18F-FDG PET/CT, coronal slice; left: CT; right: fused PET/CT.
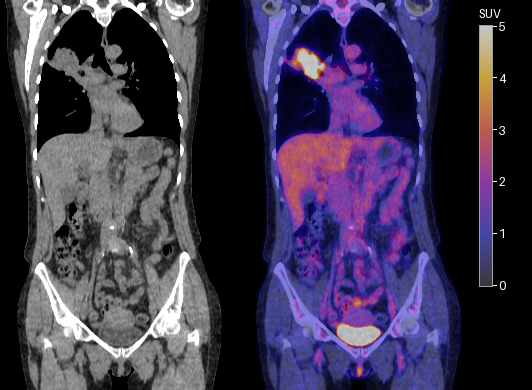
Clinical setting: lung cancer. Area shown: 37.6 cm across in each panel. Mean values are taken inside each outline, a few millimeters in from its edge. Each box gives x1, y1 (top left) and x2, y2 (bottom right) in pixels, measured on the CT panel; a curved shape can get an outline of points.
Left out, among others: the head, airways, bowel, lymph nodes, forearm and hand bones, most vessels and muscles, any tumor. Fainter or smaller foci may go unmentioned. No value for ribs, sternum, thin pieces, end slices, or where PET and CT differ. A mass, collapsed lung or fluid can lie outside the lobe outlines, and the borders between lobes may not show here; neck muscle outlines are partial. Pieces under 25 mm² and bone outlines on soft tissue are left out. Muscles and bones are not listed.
The plane lies in the middle of the trunk.
Structures:
Urinary bladder: x1=98 y1=324 x2=141 y2=345; peak above SUV 5, the top of the scale
Gallbladder: x1=61 y1=184 x2=75 y2=204; SUVmean 1.2, below the liver
Liver: x1=37 y1=135 x2=114 y2=232; SUVmean 2.6
Left lower lobe: x1=124 y1=100 x2=179 y2=144; SUVmean 0.4, well below the liver
Right lower lobe: x1=37 y1=87 x2=90 y2=149; SUVmean 0.4, well below the liver
Right middle lobe: x1=40 y1=75 x2=81 y2=93; SUVmean 0.3, well below the liver
Left upper lobe: x1=107 y1=9 x2=177 y2=109; SUVmean 0.3, well below the liver
Right upper lobe: x1=49 y1=12 x2=100 y2=58 and x1=41 y1=63 x2=62 y2=79; SUVmean 0.4, well below the liver
Pancreas: x1=89 y1=175 x2=108 y2=198 and x1=126 y1=163 x2=142 y2=179; SUVmean 1.9, below the liver
Stomach: x1=118 y1=136 x2=161 y2=165; SUVmean 1.4, below the liver
Myocardium: outline 126,105 136,108 141,115 142,125 133,132 118,132 111,125 112,119 120,128 133,128 136,125 137,121 134,115 126,109
Left atrium: x1=90 y1=86 x2=124 y2=118; SUVmean 1.9, below the liver
Right atrium: x1=91 y1=110 x2=101 y2=121
Left ventricle: x1=114 y1=108 x2=136 y2=127; SUVmean 1.9, below the liver
Aorta: x1=112 y1=191 x2=125 y2=225 and x1=107 y1=45 x2=121 y2=57; SUVmean 2.1, below the liver
Left iliac artery: outline 121,240 124,240 130,247 135,250 136,261 138,265 136,265 128,250 125,249 and x1=146 y1=287 x2=152 y2=300
Right iliac artery: x1=84 y1=273 x2=93 y2=300 and x1=95 y1=252 x2=103 y2=263
Left external iliac vein: x1=148 y1=299 x2=155 y2=316
Left iliac vein: x1=116 y1=241 x2=124 y2=254
Right external iliac vein: x1=80 y1=301 x2=87 y2=319
Right iliac vein: x1=101 y1=240 x2=107 y2=251
Inferior vena cava: x1=89 y1=119 x2=103 y2=137; SUVmean 1.6, below the liver
Portal and splenic vein: x1=81 y1=164 x2=84 y2=169 and x1=88 y1=171 x2=92 y2=174
Pulmonary artery: x1=82 y1=72 x2=103 y2=85 and x1=112 y1=65 x2=125 y2=74; SUVmean 2.1, below the liver
Focal uptake in the chest, right of the midline, next to the right upper lobe and the right middle lobe, at x1=54 y1=49 x2=84 y2=78: peak above SUV 5, the top of the scale.